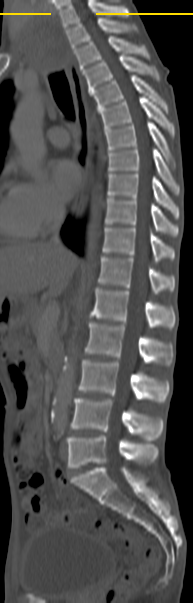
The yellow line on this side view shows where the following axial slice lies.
The slice is at T1.
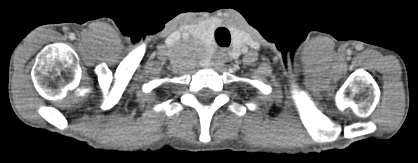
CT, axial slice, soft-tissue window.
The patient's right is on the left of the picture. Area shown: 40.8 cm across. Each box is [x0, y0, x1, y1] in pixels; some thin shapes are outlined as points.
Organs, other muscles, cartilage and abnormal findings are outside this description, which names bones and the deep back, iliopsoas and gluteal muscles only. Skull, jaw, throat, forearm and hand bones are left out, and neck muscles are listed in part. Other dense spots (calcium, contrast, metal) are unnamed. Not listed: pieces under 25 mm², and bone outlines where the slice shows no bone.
Anatomy:
- T1 vertebra: outline 224,95 229,99 216,108 210,117 207,128 209,140 201,140 201,117 192,105 182,100 195,98 204,106 209,106 216,98 and [190, 71, 221, 90]
- Part of T2: [230, 103, 244, 114] and [167, 103, 181, 114] and [182, 95, 193, 99]
- Left 1st rib: outline 224,72 233,76 247,76 253,81 269,86 269,93 264,93 245,80 230,80 226,83 224,81
- Left 2nd rib: [247, 104, 254, 108]
- Right 1st rib: [144, 74, 189, 91]
- Right 2nd rib: [154, 100, 170, 110]
- Left clavicle: [293, 89, 339, 140]
- Right clavicle: outline 143,44 145,50 116,102 106,109 100,108 99,102 107,97 118,67
- Left humerus: [336, 69, 379, 119]
- Right humerus: [32, 43, 81, 99]
- Left scapula: [344, 120, 374, 138]
- Right scapula: [93, 65, 111, 101] and [38, 106, 66, 129] and [72, 85, 90, 97]
- Left deep back muscles: [211, 111, 238, 136]
- Right deep back muscles: [170, 109, 198, 134]